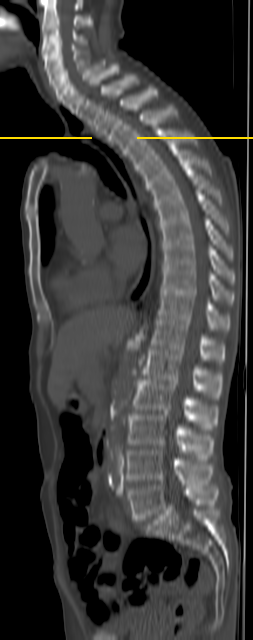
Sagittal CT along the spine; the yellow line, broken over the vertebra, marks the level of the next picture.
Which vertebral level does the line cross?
The line runs through the body of T3.
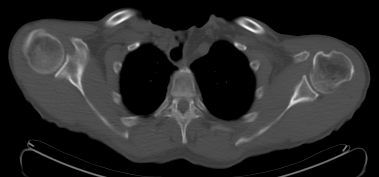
Transverse CT slice, bone window.
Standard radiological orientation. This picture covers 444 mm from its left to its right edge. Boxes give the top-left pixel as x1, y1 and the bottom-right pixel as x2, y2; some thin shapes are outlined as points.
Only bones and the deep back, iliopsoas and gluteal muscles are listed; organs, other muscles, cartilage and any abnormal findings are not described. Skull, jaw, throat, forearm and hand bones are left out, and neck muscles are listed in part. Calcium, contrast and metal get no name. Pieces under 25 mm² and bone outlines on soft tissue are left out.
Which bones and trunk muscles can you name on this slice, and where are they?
Part of T2: x1=181 y1=68 x2=188 y2=71. T3 vertebra: x1=171 y1=73 x2=195 y2=96. Part of T4 at outline 189,98 202,115 187,123 186,141 183,142 178,121 172,116 163,117 161,114 174,99 177,99 178,111 184,114 189,108. Left 1st rib at x1=234 y1=41 x2=245 y2=50. Left 2nd rib: x1=250 y1=60 x2=259 y2=70. The left 3rd rib is at x1=256 y1=87 x2=263 y2=98. Left 4th rib at x1=243 y1=112 x2=258 y2=121 and x1=195 y1=96 x2=203 y2=109. The left 5th rib is at x1=212 y1=126 x2=227 y2=130. Right 1st rib at x1=128 y1=41 x2=138 y2=50. Right 2nd rib at x1=113 y1=61 x2=121 y2=73. Right 3rd rib at x1=112 y1=92 x2=120 y2=103. Right 4th rib: x1=120 y1=117 x2=138 y2=126 and x1=159 y1=94 x2=170 y2=111. Left clavicle: x1=239 y1=19 x2=264 y2=33. Right clavicle at x1=105 y1=11 x2=130 y2=26. Left humerus at x1=308 y1=51 x2=353 y2=93. Right humerus: x1=23 y1=29 x2=64 y2=73. Left scapula: outline 303,51 308,53 304,62 305,74 318,95 286,111 261,133 237,144 241,136 248,136 264,127 285,109 301,69 294,56. Right scapula at outline 72,38 80,39 87,47 88,60 82,77 86,96 110,123 120,130 126,130 127,136 117,133 107,125 76,88 55,77 55,71 63,62. Left deep back muscles at x1=187 y1=120 x2=210 y2=143. Right deep back muscles: x1=156 y1=118 x2=179 y2=143.